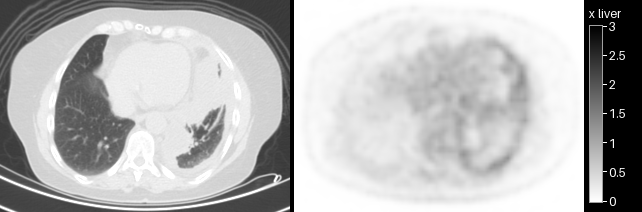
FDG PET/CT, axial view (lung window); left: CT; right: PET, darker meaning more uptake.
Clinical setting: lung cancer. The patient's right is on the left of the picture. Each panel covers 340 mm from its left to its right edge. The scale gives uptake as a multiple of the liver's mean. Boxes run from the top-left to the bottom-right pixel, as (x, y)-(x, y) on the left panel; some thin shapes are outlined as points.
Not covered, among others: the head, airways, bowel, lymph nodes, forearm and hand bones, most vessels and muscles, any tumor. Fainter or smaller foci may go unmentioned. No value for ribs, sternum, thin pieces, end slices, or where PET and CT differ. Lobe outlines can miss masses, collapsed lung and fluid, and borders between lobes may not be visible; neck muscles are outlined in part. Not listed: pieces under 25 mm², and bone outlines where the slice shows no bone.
Thoracic level.
| Structure | Location | Uptake |
|---|---|---|
| left lower lobe | (177, 110)-(224, 167) | mean uptake 0.5 times the liver's |
| right lower lobe | (54, 77)-(135, 175) | mean uptake 0.3 times the liver's |
| right middle lobe | (59, 35)-(108, 91) | mean uptake 0.2 times the liver's |
| myocardium | outline (176, 45) (185, 49) (190, 57) (191, 77) (182, 100) (168, 106) (162, 103) (179, 94) (186, 78) (187, 60) (182, 52) (173, 51) (164, 59) (148, 82) (146, 91) (141, 82) (157, 58) | - |
| left atrium | (146, 93)-(159, 102) | - |
| right atrium | (105, 70)-(138, 110) | mean uptake 0.8 times the liver's |
| left ventricle | (147, 51)-(186, 102) | mean uptake 0.8 times the liver's |
| right ventricle | (115, 42)-(175, 83) | mean uptake 0.7 times the liver's |
| aorta | (146, 112)-(167, 134) | mean uptake 0.8 times the liver's |
| inferior vena cava | (114, 102)-(135, 116) | - |
| left deep back muscles | (141, 173)-(175, 190) | mean uptake 0.4 times the liver's |
| right deep back muscles | (103, 171)-(133, 187) | mean uptake 0.4 times the liver's |
| sternum | (136, 25)-(149, 32) | - |
| vertebrae (parts of two levels) | (119, 131)-(159, 176) and (134, 171)-(141, 179) | mean uptake 0.8 times the liver's |
| right ribs | (55, 63)-(66, 82) and (49, 94)-(55, 108) and (47, 117)-(53, 134) and (51, 147)-(61, 166) and (108, 154)-(125, 174) and (76, 175)-(91, 183) | - |
| left ribs | (217, 50)-(233, 69) and (234, 85)-(240, 99) and (232, 111)-(238, 126) and (222, 137)-(231, 157) and (159, 165)-(173, 177) and (189, 171)-(209, 184) | - |